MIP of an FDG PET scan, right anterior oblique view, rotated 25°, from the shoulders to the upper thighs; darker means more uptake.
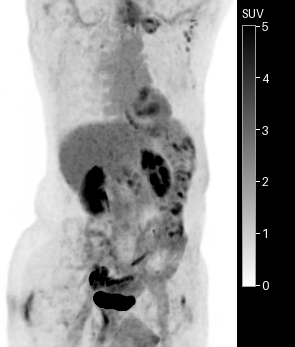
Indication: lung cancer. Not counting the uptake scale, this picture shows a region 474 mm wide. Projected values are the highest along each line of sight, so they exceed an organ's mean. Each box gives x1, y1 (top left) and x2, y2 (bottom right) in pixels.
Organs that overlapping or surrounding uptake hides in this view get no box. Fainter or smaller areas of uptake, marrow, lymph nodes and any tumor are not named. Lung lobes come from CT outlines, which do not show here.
Heart, x1=108 y1=76 x2=174 y2=126, peak SUV 4.5 in this picture. The liver is at x1=58 y1=118 x2=165 y2=202, projected value about SUV 2.9. Left kidney, x1=138 y1=145 x2=176 y2=199, peak over SUV 5, where the scale ends. Right kidney x1=78 y1=166 x2=119 y2=221: peak over SUV 5, where the scale ends. Urinary bladder, x1=91 y1=288 x2=140 y2=310, peak over SUV 5, where the scale ends.
There is a focus of increased uptake in the lower neck or upper chest, left of the midline (peak SUV 4.6 in this picture), at x1=144 y1=19 x2=153 y2=24. A focus of increased uptake lies in the chest, near the midline, at x1=122 y1=0 x2=139 y2=27; peak SUV 4.3 in this picture.
Further increased uptake at x1=91 y1=274 x2=134 y2=289, x1=170 y1=203 x2=182 y2=215, x1=101 y1=311 x2=110 y2=326, x1=131 y1=255 x2=144 y2=266, x1=175 y1=224 x2=183 y2=236 and x1=177 y1=191 x2=183 y2=198 (brightest of these: peak over SUV 5, where the scale ends) lies outside the named organs, though on this projection it may overlap them.